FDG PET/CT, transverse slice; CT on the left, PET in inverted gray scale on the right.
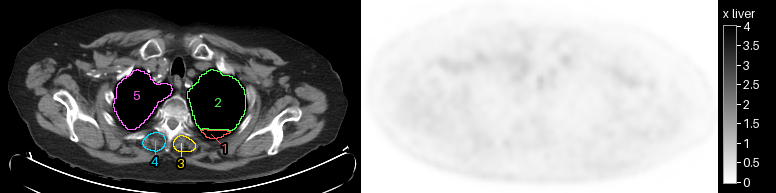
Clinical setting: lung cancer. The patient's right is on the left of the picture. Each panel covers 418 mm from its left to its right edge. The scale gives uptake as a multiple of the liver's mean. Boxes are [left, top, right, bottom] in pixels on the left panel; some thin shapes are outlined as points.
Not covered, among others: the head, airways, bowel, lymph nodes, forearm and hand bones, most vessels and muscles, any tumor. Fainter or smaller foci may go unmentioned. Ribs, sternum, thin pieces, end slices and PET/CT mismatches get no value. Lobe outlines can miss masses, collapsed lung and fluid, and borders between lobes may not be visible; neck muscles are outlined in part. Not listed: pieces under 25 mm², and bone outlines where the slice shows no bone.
Level of the thoracic inlet.
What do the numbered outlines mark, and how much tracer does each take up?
1: left lower lobe
2: left upper lobe, mean uptake 0.2 times the liver's
3: left deep back muscles, mean uptake 0.4 times the liver's
4: right deep back muscles, mean uptake 0.4 times the liver's
5: right upper lobe, mean uptake 0.3 times the liver's
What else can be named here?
Left clavicle: [194, 43, 215, 59]
Right clavicle: [139, 39, 161, 58]; mean uptake 0.4 times the liver's
Left scapula: outline 288,108 300,110 300,117 282,124 282,139 277,151 269,153 273,142 269,131 250,137; mean uptake 0.3 times the liver's
Right scapula: outline 60,90 66,91 95,122 77,119 73,123 77,140 71,138 66,121 66,106 53,97; mean uptake 0.4 times the liver's
Sternum: [190, 37, 200, 46]
Vertebrae (parts of two levels): [163, 96, 187, 115] and [155, 113, 192, 136] and [168, 136, 172, 141]
Right ribs: [117, 68, 131, 79] and [106, 92, 113, 103] and [105, 113, 113, 124] and [134, 134, 141, 138]
Left ribs: [218, 62, 232, 74] and [246, 88, 254, 105] and [239, 116, 249, 131]